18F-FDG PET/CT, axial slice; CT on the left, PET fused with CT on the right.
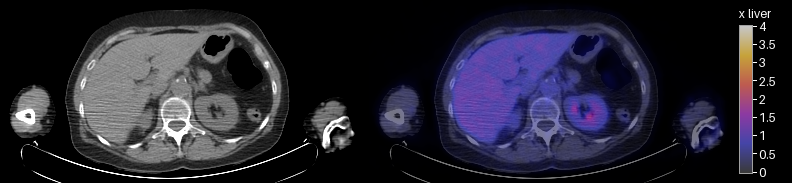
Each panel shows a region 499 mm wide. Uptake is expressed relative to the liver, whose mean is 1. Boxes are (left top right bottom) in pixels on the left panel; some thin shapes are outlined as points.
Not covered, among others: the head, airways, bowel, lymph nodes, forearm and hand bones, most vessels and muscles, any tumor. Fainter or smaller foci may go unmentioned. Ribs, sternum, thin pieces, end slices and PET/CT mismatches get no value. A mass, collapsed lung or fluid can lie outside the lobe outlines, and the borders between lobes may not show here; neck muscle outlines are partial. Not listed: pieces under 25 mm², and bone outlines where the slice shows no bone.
Abdomen.
| Structure | Location | Uptake |
|---|---|---|
| left adrenal gland | (194 84 204 92) | - |
| right adrenal gland | (148 95 157 99) | - |
| left kidney | (194 94 237 129) | mean uptake 1.0 times the liver's |
| right kidney | (136 109 152 128) | - |
| liver | (84 32 210 142) | here 1.0 times the whole liver's mean |
| pancreas | (198 68 211 83) | - |
| stomach | (200 33 233 62) | mean uptake 0.4 times the liver's |
| aorta | (171 79 190 96) | mean uptake 0.8 times the liver's |
| inferior vena cava | (152 84 166 94) | - |
| portal and splenic vein | (144 76 155 83) | - |
| left deep back muscles | (184 136 226 158) | mean uptake 0.3 times the liver's |
| right deep back muscles | (130 141 175 161) | mean uptake 0.3 times the liver's |
| left humerus | outline 341,117 345,118 344,126 334,127 329,133 328,142 324,145 323,136 325,128 331,121 | - |
| right humerus | (16 109 34 124) | mean uptake 0.1 times the liver's |
| vertebra | outline 170,98 183,100 189,108 188,122 204,132 197,132 194,135 189,132 184,133 180,137 179,147 171,135 153,137 164,126 161,109 | mean uptake 0.6 times the liver's |
| right ribs | (87 60 94 69) and (80 78 85 88) and (79 104 83 116) and (97 135 108 145) and (130 144 140 147) | - |
| left ribs | (265 62 269 67) and (272 82 276 93) and (260 117 268 129) and (225 138 240 142) | - |